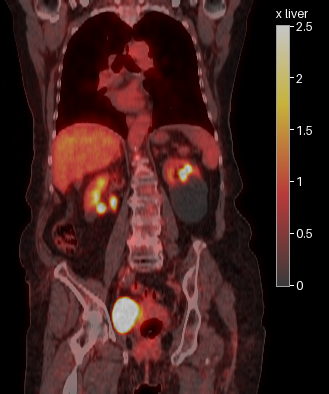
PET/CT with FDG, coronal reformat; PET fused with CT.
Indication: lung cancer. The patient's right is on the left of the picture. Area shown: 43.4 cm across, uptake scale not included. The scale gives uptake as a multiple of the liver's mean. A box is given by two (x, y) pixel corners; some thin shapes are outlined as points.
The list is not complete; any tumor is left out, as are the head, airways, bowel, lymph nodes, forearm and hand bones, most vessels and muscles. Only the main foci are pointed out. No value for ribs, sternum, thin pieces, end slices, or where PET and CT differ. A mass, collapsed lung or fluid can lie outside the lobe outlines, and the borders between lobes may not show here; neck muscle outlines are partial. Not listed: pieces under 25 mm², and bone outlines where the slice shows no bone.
The plane lies in the middle of the trunk.
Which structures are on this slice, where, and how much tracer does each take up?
Left adrenal gland: (153, 147)-(157, 155). Right adrenal gland: (113, 147)-(121, 162). Urinary bladder, (114, 303)-(133, 330), peak above 2.5 times the liver's mean, the top of the scale. Left kidney, (162, 159)-(204, 193), mean uptake 0.8 times the liver's. The right kidney is at (84, 172)-(114, 221), mean uptake 1.2 times the liver's. Liver, (52, 122)-(118, 193), here 1.1 times the whole liver's mean. Left lower lobe (149, 72)-(214, 133): mean uptake 0.2 times the liver's. Right lower lobe, (56, 97)-(126, 137), mean uptake 0.3 times the liver's. Right middle lobe at (59, 81)-(101, 105). Left upper lobe (133, 13)-(197, 90): mean uptake 0.1 times the liver's. The right upper lobe is at (62, 13)-(131, 87), mean uptake 0.2 times the liver's. Pancreas: (179, 147)-(188, 155). Spleen, outline (164, 125) (195, 125) (196, 128) (201, 128) (202, 131) (208, 131) (217, 147) (217, 165) (214, 168) (207, 168) (206, 165) (203, 165) (201, 147) (195, 146) (182, 130) (177, 130) (176, 127) (173, 130) (172, 127) (164, 127), mean uptake 0.7 times the liver's. Stomach at (151, 131)-(167, 143). Left atrium, (114, 88)-(142, 112), mean uptake 0.7 times the liver's. Aorta, (127, 116)-(150, 152) and (132, 41)-(148, 58), mean uptake 0.7 times the liver's. Right iliac vein at (119, 266)-(123, 274). Pulmonary artery: (100, 75)-(121, 87) and (140, 63)-(151, 71). Left gluteus maximus (219, 288)-(236, 337): mean uptake 0.2 times the liver's. Left gluteus medius (199, 250)-(221, 309): mean uptake 0.2 times the liver's. Right gluteus medius, (48, 285)-(66, 327), mean uptake 0.2 times the liver's. Right gluteus minimus, (64, 285)-(79, 324), mean uptake 0.3 times the liver's. The left psoas is at (161, 188)-(176, 243), mean uptake 0.3 times the liver's. The left iliopsoas is at (185, 256)-(192, 265). The right iliopsoas is at outline (124, 197) (126, 197) (128, 225) (124, 249) (120, 256) (118, 268) (107, 285) (104, 299) (98, 299) (91, 290) (86, 290) (85, 287) (78, 284) (75, 278) (82, 278) (83, 281) (103, 280) (108, 244) (110, 243), mean uptake 0.3 times the liver's. The left ilium, acetabulum and ischium are at outline (194, 241) (203, 241) (206, 244) (204, 249) (200, 250) (196, 275) (196, 305) (200, 316) (200, 327) (196, 335) (195, 349) (192, 350) (190, 355) (185, 355) (178, 365) (171, 365) (171, 353) (177, 350) (181, 343) (182, 331) (188, 312) (188, 300) (182, 285) (189, 269) (196, 265) (197, 256) (193, 246), mean uptake 0.3 times the liver's. Right ilium and acetabulum, outline (59, 263) (65, 263) (66, 271) (73, 281) (77, 281) (77, 284) (85, 288) (86, 291) (91, 291) (98, 300) (102, 300) (110, 319) (114, 340) (107, 337) (107, 331) (101, 321) (97, 321) (96, 318) (90, 318) (89, 321) (86, 321) (83, 318) (84, 310) (81, 300) (78, 299) (69, 285) (65, 284) (64, 280) (54, 277) (54, 269), mean uptake 0.4 times the liver's. Right inferior pubic (ischiopubic) ramus and ischium at (123, 350)-(127, 362). Sacrum at (133, 256)-(162, 271). The left clavicle is at (172, 0)-(178, 5). Right clavicle at (80, 0)-(88, 5). Right femur outline (96, 316) (99, 316) (104, 322) (106, 328) (105, 337) (102, 340) (96, 340) (93, 346) (90, 346) (85, 355) (82, 356) (80, 365) (76, 369) (76, 393) (63, 393) (67, 378) (76, 365) (75, 356) (70, 346) (71, 338) (74, 338) (77, 331) (80, 330) (83, 319) (95, 319): mean uptake 0.2 times the liver's. The left humerus is at (203, 0)-(225, 18), mean uptake 0.1 times the liver's. Right humerus (36, 0)-(60, 18): mean uptake 0.2 times the liver's. The left scapula is at (191, 0)-(195, 2). The right scapula is at (70, 0)-(75, 8) and (50, 16)-(58, 21). Vertebrae (parts of 8 levels) (114, 0)-(118, 2) and (119, 6)-(138, 21) and (127, 22)-(134, 24) and (133, 159)-(152, 177) and (130, 181)-(156, 202) and (130, 200)-(159, 221) and (132, 219)-(160, 243) and (127, 241)-(161, 262): mean uptake 0.5 times the liver's. The right ribs are at (109, 6)-(118, 12) and (91, 9)-(105, 15) and (72, 28)-(77, 33) and (63, 47)-(65, 52) and (59, 66)-(61, 71) and (57, 81)-(60, 87) and (56, 94)-(58, 102) and (53, 113)-(57, 118) and (52, 131)-(55, 137) and (48, 156)-(51, 165) and (50, 184)-(52, 193). The left ribs are at (142, 6)-(167, 15) and (183, 22)-(187, 27) and (192, 38)-(195, 43) and (196, 53)-(200, 58) and (198, 69)-(200, 74) and (199, 81)-(203, 87) and (203, 94)-(206, 102) and (208, 113)-(211, 121) and (215, 131)-(217, 140) and (219, 156)-(222, 165) and (220, 181)-(223, 187).
On PET there is increased uptake at (179, 166)-(190, 180), in or next to the left kidney (peak above 2.5 times the liver's mean, the top of the scale). Increased uptake in or close to the right kidney lies at (94, 191)-(104, 212) and (111, 197)-(115, 205); highest among them: peak above 2.5 times the liver's mean, the top of the scale.